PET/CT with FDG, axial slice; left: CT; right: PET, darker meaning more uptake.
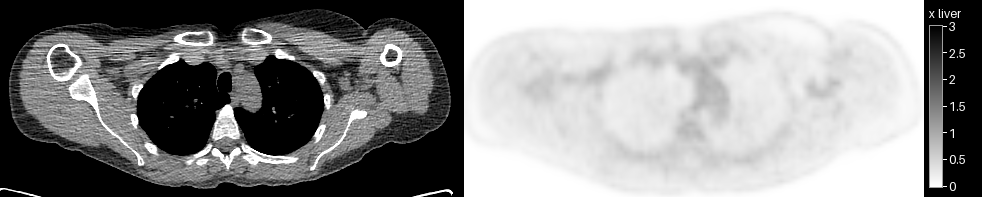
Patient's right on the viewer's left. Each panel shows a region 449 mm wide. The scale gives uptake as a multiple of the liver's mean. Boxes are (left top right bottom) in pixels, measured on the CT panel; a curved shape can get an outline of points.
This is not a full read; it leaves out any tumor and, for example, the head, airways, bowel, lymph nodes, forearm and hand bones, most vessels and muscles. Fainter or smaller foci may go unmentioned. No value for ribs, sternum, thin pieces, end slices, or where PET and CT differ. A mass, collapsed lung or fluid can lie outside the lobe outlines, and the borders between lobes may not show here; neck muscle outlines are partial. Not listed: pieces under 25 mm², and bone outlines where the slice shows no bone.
The slice passes through the chest.
The lower lobe of the left lung is at (242 126 292 154). Lower lobe of the right lung: (190 137 206 151). The upper lobe of the left lung is at (234 58 321 148), about 0.3 x liver. Upper lobe of the right lung (139 61 229 153): about 0.3 x liver. Aorta at (242 86 258 103). Left paraspinal muscles at (232 158 252 172). The right paraspinal muscles are at (198 158 223 174), about 0.4 x liver. Left clavicle, (244 29 271 44), about 0.3 x liver. Right clavicle (173 32 211 46): about 0.3 x liver. The left humerus is at (380 44 401 66), about 0.3 x liver. Right humerus, (47 44 81 82), about 0.3 x liver. The left scapula is at outline 356,109 365,111 365,115 362,118 353,120 342,140 324,153 312,168 317,157 340,139 352,111. Right scapula outline 82,75 87,75 95,91 103,122 138,153 142,163 139,164 135,154 107,130 88,102 71,95 70,84: about 0.6 x liver. The vertebrae (parts of three levels) are at (223 105 231 111) and (213 112 239 140) and (230 147 240 155) and (212 149 222 155) and (244 155 257 163) and (221 156 231 168) and (197 159 206 165), about 0.7 x liver. Right ribs: (158 55 177 69) and (132 85 142 98) and (132 115 137 128) and (146 144 157 154) and (186 144 211 162). Left ribs: (277 50 294 60) and (314 72 323 83) and (324 95 329 108) and (314 125 323 141) and outline 242,143 265,155 296,158 277,163 258,160 242,149.